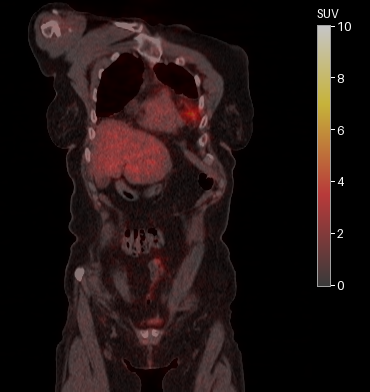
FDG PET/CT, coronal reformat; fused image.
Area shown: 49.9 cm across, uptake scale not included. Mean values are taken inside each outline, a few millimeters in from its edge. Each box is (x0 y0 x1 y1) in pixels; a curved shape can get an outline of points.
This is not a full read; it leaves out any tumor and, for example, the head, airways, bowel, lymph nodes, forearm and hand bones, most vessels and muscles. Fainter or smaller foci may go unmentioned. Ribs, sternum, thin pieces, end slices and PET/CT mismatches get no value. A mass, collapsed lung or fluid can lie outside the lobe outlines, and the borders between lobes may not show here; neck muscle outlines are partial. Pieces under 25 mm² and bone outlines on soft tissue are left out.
The plane lies in the front part of the trunk.
[{"structure": "gallbladder", "location": "(96 176 109 187)", "uptake": "SUVmean 0.9, below the liver"}, {"structure": "liver", "location": "(89 120 171 183)", "uptake": "SUVmean 2.1"}, {"structure": "right middle lobe", "location": "(96 98 130 115)", "uptake": "SUVmean 0.4, well below the liver"}, {"structure": "left upper lobe", "location": "(154 64 196 97)", "uptake": "SUVmean 0.5, well below the liver"}, {"structure": "right upper lobe", "location": "(96 54 142 98)", "uptake": "SUVmean 0.4, well below the liver"}, {"structure": "stomach", "location": "(116 180 140 200) and (143 184 161 198)"}, {"structure": "right ventricle", "location": "(140 90 184 132)", "uptake": "SUVmean 1.5, below the liver"}, {"structure": "left pubic bone near the pubic tubercle", "location": "(152 330 157 337)"}, {"structure": "right ilium", "location": "(74 266 82 280)"}, {"structure": "right pubic bone near the pubic tubercle", "location": "(140 330 147 337)"}, {"structure": "right clavicle", "location": "(117 23 140 33)"}, {"structure": "right humerus", "location": "(41 19 59 37)", "uptake": "SUVmean 0.8"}, {"structure": "sternum", "location": "(136 34 160 63)"}, {"structure": "right ribs", "location": "(110 53 118 61) and (98 69 102 78) and (93 90 95 100) and (91 111 95 123) and (89 128 93 138) and (85 148 89 160)"}, {"structure": "left ribs", "location": "(176 58 184 65) and (195 75 199 85) and (199 96 203 108) and (200 116 206 127) and (199 133 206 145) and (207 154 212 157)"}]